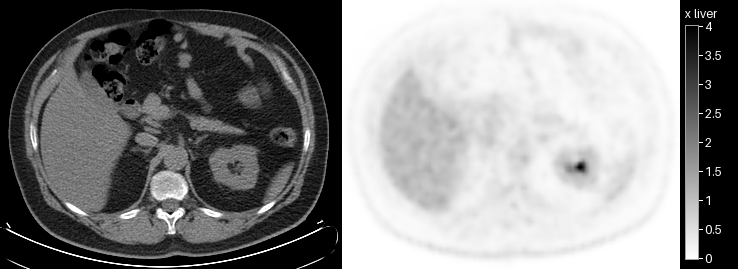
FDG PET/CT, transverse slice; CT on the left, PET in inverted gray scale on the right.
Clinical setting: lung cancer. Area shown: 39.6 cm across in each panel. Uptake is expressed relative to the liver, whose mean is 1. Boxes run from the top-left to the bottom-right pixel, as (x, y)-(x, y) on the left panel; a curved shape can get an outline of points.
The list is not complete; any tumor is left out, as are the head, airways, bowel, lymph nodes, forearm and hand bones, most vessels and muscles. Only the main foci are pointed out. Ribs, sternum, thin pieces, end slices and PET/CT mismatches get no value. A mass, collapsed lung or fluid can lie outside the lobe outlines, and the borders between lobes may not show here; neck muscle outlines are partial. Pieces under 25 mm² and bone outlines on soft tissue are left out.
The slice passes through the abdomen.
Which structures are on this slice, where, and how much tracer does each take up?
The left adrenal gland is at (194, 135)-(205, 143). Right adrenal gland: (132, 147)-(149, 154). The gallbladder is at (80, 64)-(102, 100), mean uptake 0.5 times the liver's. Left kidney, (209, 144)-(258, 189), mean uptake 0.9 times the liver's. The liver is at (40, 64)-(131, 211), mean uptake on this slice 1.0 times the whole liver's mean. Pancreas, (190, 116)-(241, 133) and (142, 93)-(163, 125), mean uptake 0.6 times the liver's. Spleen, (264, 167)-(291, 202), mean uptake 0.7 times the liver's. Aorta (164, 147)-(187, 169): mean uptake 0.7 times the liver's. Inferior vena cava, (135, 133)-(157, 146), mean uptake 0.8 times the liver's. Portal and splenic vein: (159, 106)-(170, 118). Left deep back muscles (177, 213)-(239, 241): mean uptake 0.2 times the liver's. The right deep back muscles are at (103, 216)-(165, 241), mean uptake 0.3 times the liver's. Vertebra at (153, 185)-(186, 200) and (158, 211)-(182, 233). Right ribs: (30, 125)-(36, 148) and (66, 203)-(84, 214) and (119, 210)-(137, 218). Left ribs at (304, 130)-(309, 148) and (258, 202)-(274, 213) and (202, 209)-(222, 216).
Increased uptake in or close to the left kidney lies at (232, 162)-(243, 172); peak above 4 times the liver's mean, the top of the scale.